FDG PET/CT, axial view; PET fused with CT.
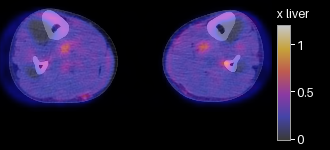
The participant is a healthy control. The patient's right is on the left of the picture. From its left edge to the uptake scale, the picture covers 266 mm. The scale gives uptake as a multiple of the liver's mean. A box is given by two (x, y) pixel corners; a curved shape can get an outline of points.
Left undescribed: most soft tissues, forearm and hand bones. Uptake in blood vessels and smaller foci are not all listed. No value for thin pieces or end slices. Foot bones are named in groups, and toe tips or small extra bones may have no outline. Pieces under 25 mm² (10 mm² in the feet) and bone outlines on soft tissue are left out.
Lower legs.
The left fibula is at (224, 55)-(239, 71). Right fibula: (33, 56)-(47, 73). Left tibia (207, 12)-(235, 40): about 0.2 x liver. The right tibia is at (42, 10)-(68, 40), about 0.3 x liver.